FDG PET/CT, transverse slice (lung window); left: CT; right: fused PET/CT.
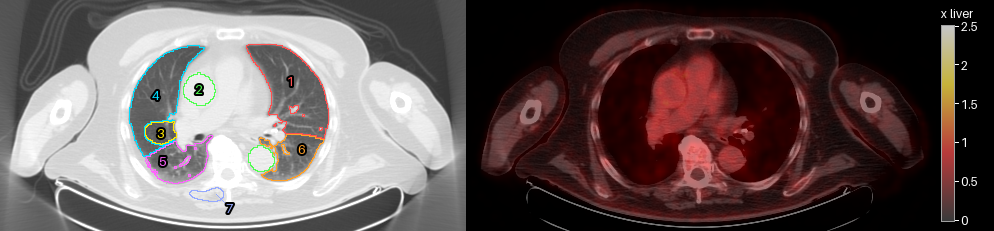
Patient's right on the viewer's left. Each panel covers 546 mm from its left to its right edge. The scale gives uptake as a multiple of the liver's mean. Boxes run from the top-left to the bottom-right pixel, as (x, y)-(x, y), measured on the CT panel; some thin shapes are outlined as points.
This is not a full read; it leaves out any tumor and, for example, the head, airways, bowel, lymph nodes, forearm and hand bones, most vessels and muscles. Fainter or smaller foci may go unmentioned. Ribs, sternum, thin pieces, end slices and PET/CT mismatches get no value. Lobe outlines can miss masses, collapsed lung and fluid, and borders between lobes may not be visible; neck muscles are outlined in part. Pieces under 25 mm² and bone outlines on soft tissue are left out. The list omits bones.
Thoracic level.
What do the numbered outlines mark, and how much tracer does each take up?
1: left upper lobe, mean uptake 0.2 times the liver's
2: aorta, mean uptake 0.7 times the liver's
3: right middle lobe
4: right upper lobe, mean uptake 0.2 times the liver's
5: right lower lobe, mean uptake 0.3 times the liver's
6: left lower lobe, mean uptake 0.3 times the liver's
7: right deep back muscles, mean uptake 0.2 times the liver's
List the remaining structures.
Pulmonary artery: outline (226, 62) (234, 62) (240, 68) (236, 98) (228, 114) (211, 129) (182, 136) (181, 129) (215, 101) (217, 71) and (276, 132)-(283, 139); mean uptake 0.8 times the liver's
Left deep back muscles: (233, 188)-(262, 200)